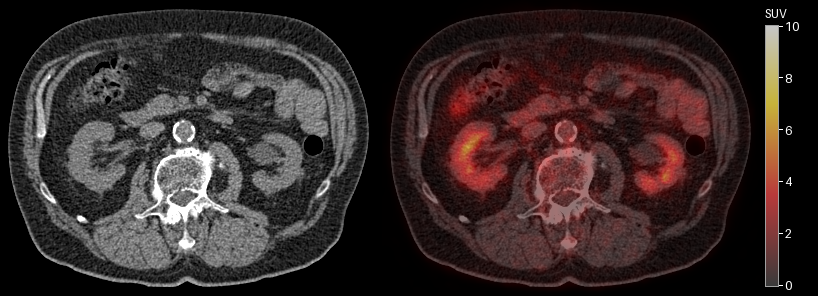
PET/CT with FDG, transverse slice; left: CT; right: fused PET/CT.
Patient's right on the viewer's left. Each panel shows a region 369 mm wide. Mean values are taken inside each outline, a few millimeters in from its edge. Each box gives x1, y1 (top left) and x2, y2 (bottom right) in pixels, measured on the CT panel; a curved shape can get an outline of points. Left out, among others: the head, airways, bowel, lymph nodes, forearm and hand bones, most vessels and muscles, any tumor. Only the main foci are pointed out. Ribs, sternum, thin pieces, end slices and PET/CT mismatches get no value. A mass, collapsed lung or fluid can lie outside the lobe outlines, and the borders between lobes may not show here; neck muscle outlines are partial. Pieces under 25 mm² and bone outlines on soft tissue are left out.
Abdominal level.
Outlined structures:
Left kidney: x1=252 y1=133 x2=302 y2=192; SUVmean about 3.2
Right kidney: x1=68 y1=121 x2=125 y2=189; SUVmean about 3.4
Pancreas: x1=145 y1=95 x2=182 y2=117; SUVmean about 1.9
Aorta: x1=172 y1=119 x2=194 y2=141; SUVmean about 1.9
Inferior vena cava: x1=140 y1=121 x2=164 y2=138; SUVmean about 1.8
Left deep back muscles: x1=194 y1=213 x2=264 y2=263; SUVmean about 0.7
Right deep back muscles: x1=97 y1=221 x2=178 y2=266; SUVmean about 0.8
Left psoas: x1=215 y1=145 x2=239 y2=200; SUVmean about 0.8
Right psoas: x1=129 y1=167 x2=148 y2=207; SUVmean about 0.7
Vertebrae (parts of two levels): x1=135 y1=148 x2=227 y2=223 and x1=172 y1=212 x2=179 y2=223 and x1=180 y1=233 x2=194 y2=248; SUVmean about 1.6
Right ribs: x1=40 y1=182 x2=54 y2=201 and x1=77 y1=216 x2=85 y2=220
Left rib: x1=317 y1=179 x2=328 y2=195
Increased uptake in or close to the left kidney lies at x1=280 y1=170 x2=287 y2=181 and x1=288 y1=151 x2=294 y2=161; highest among them: peak SUV 5.2 in this picture. On PET there is increased uptake at x1=77 y1=134 x2=101 y2=160 and x1=84 y1=165 x2=90 y2=173, in or next to the right kidney (highest among them: peak SUV 6.1 in this picture).